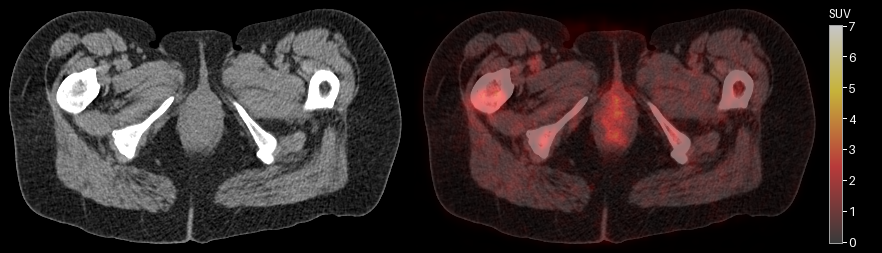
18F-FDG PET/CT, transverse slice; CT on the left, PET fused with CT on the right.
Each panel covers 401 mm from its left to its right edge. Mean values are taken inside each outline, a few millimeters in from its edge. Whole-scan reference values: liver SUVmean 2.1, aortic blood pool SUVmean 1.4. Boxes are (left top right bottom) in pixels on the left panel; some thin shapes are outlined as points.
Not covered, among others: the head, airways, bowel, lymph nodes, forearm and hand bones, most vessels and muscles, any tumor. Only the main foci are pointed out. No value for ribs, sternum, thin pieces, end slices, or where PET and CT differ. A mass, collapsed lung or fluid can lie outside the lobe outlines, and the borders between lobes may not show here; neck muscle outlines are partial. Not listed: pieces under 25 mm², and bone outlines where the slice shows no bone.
The slice passes through the pelvis.
| Structure | Location | Uptake |
|---|---|---|
| left gluteus maximus | (220 128 342 205) | mean SUV 0.6 |
| right gluteus maximus | (53 120 173 208) | mean SUV 0.7 |
| right iliopsoas muscle | (98 69 105 79) | - |
| left ischiopubic ramus and ischium | outline 234,101 276,140 273,160 268,164 258,156 260,148 257,141 238,113 | mean SUV 1.3 |
| right ischiopubic ramus and ischium | outline 170,97 173,97 171,104 140,135 133,156 129,159 124,156 115,144 114,131 139,125 | mean SUV 1.6 |
| left femur | (303 69 339 110) | mean SUV 1.2 |
| right femur | (56 68 99 113) | mean SUV 1.8 |